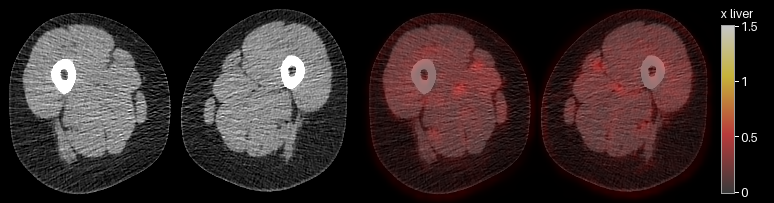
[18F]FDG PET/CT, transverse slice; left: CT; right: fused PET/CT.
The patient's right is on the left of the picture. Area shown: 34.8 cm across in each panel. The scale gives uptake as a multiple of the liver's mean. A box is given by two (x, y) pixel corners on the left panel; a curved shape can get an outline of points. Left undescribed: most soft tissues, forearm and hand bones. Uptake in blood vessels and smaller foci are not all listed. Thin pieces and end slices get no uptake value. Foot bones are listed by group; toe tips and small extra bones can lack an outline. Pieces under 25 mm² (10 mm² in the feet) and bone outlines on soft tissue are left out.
The slice passes through the thighs.
Left femur, (280, 55)-(304, 89), mean uptake 0.2 times the liver's. The right femur is at (51, 58)-(76, 94), mean uptake 0.2 times the liver's.